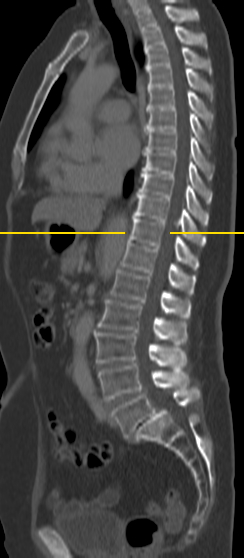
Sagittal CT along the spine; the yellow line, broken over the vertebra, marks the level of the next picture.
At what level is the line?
Level: T11.
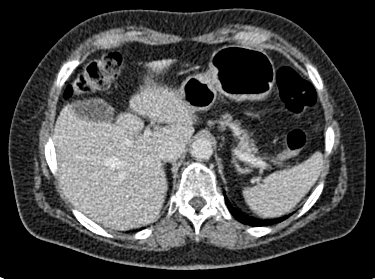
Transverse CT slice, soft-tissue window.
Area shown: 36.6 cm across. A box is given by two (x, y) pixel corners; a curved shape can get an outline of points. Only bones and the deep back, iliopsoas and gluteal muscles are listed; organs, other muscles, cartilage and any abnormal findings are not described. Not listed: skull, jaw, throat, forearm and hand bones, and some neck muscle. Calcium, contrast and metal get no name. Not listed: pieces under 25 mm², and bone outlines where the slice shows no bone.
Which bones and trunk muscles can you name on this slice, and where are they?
| Structure | Location |
|---|---|
| part of T10 | (185, 214)-(207, 233) |
| T11 vertebra | (176, 164)-(221, 220) |
| left 7th rib | (307, 64)-(321, 88) |
| left 8th rib | (327, 127)-(333, 149) |
| left 9th rib | (299, 183)-(323, 214) |
| left 10th rib | (248, 227)-(270, 236) |
| left 11th rib | (216, 196)-(230, 218) |
| right 7th rib | (57, 61)-(76, 83) |
| right 8th rib | (45, 138)-(55, 169) |
| right 9th rib | (73, 209)-(110, 236) |
| right 10th rib | (134, 231)-(150, 237) |
| right 11th rib | (169, 197)-(177, 213) |
| left deep back muscles | (202, 221)-(244, 245) |
| right deep back muscles | (150, 220)-(192, 246) |